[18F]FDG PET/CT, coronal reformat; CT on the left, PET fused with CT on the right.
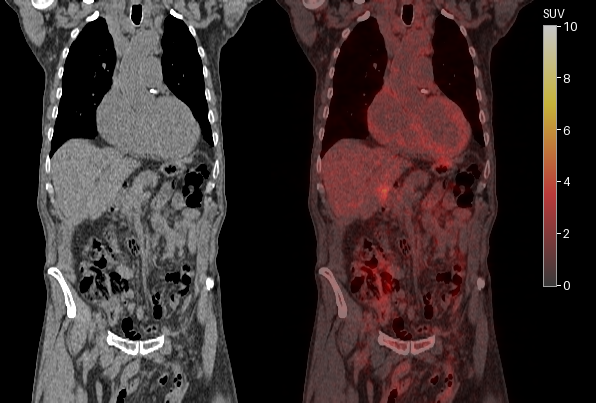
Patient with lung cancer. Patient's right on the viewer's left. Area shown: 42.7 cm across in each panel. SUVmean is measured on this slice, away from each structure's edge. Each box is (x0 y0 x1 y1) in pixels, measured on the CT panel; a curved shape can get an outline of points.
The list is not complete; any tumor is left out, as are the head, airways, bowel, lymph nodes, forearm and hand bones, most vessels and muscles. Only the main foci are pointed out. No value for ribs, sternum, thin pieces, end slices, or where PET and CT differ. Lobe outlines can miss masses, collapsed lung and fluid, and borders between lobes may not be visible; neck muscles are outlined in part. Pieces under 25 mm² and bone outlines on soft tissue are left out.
The plane lies in the front part of the trunk.
Outlined structures:
- Liver: (51 139 140 224); SUVmean about 1.8
- Left lower lobe: (202 129 207 136)
- Right lower lobe: (51 150 52 155)
- Right middle lobe: (51 84 109 151); SUVmean about 0.6
- Left upper lobe: (161 15 212 145); SUVmean about 0.5
- Right upper lobe: (62 19 114 87); SUVmean about 0.5
- Pancreas: (120 171 158 216); SUVmean about 1.4
- Stomach: (159 161 185 175); SUVmean about 1.7
- Left thyroid lobe: (143 4 146 12)
- Myocardium: outline 159,96 176,96 191,111 198,134 195,145 187,155 164,155 154,149 150,149 145,141 142,134 140,114 146,118 153,140 163,148 177,150 185,146 191,138 192,127 189,125 189,120 180,105 174,100 156,102 155,99; SUVmean about 2.2
- Right atrium: (97 88 133 143); SUVmean about 1.6
- Left ventricle: (141 101 191 149); SUVmean about 1.6
- Right ventricle: (125 112 147 151); SUVmean about 1.8
- Aorta: (118 32 157 106); SUVmean about 1.5
- Left femoral artery: (182 328 186 335)
- Right external iliac or femoral artery: (96 313 100 320)
- Right femoral artery: (83 351 87 357)
- Right external iliac or femoral vein: (98 319 105 329)
- Pulmonary artery: (141 58 162 85); SUVmean about 1.4
- Right gluteus minimus: (55 281 64 314); SUVmean about 0.6
- Left iliopsoas: (197 296 209 321)
- Right iliopsoas: (67 292 92 353); SUVmean about 0.8
- Left pubic bone: (140 336 163 353); SUVmean about 1.7
- Left ilium: (207 277 212 288)
- Right ilium: outline 51,266 57,268 66,283 74,304 73,316 68,316 67,314 65,294 59,281 55,276 48,273; SUVmean about 1.3
- Right pubic bone: (107 332 137 355); SUVmean about 1.8
- Right clavicle: (83 0 92 3)
- Right humerus: (31 0 52 8); SUVmean about 0.9
- Right ribs: (86 11 97 21) and (71 28 78 36) and (63 49 67 57) and (58 67 63 78) and (56 88 61 98) and (53 107 57 117) and (48 129 52 140) and (46 156 48 171) and (46 184 50 188)
- Left ribs: (170 9 181 18) and (189 26 195 35) and (197 47 203 55) and (203 67 206 76) and (205 90 209 100) and (208 111 213 123) and (212 133 217 145) and (213 161 218 177)